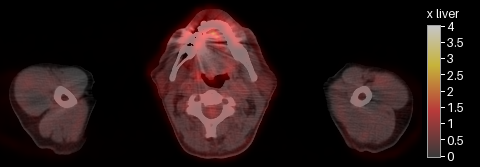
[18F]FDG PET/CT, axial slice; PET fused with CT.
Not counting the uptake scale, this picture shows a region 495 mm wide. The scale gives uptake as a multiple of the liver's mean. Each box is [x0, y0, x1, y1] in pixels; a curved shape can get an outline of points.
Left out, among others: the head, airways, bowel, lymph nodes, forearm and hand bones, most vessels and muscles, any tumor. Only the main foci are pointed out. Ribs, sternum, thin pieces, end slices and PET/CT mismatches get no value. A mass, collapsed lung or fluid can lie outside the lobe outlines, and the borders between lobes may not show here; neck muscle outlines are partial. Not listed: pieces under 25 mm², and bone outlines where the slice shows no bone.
Level of the upper cervical spine.
| Structure | Location | Uptake |
|---|---|---|
| left humerus | [351, 86, 371, 105] | mean uptake 0.4 times the liver's |
| right humerus | [54, 86, 75, 107] | mean uptake 0.4 times the liver's |
| cervical vertebra | outline 211,90 222,97 230,97 234,105 230,107 233,112 216,124 215,136 207,137 205,125 197,116 188,113 187,109 192,95 | mean uptake 0.7 times the liver's |
There is a focus of increased uptake at the level of the upper neck, over 4 cm in front of the spine, near the midline (peak uptake 1.9 times the liver's mean), at [202, 29, 219, 39].